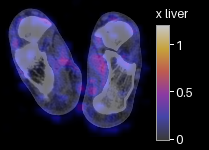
FDG PET/CT, transverse slice; fused image.
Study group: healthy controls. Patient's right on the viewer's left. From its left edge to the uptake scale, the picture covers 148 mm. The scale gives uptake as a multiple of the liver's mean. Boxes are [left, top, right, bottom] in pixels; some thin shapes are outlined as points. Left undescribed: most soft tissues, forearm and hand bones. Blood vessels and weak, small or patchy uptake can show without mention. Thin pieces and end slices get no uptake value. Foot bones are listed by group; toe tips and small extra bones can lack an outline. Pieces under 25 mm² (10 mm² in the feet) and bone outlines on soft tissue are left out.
The slice passes through the ankles or feet.
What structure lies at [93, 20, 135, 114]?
Left tarsal bones, mean uptake 0.1 times the liver's.
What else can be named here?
Right tarsal bones: [15, 16, 54, 97]; mean uptake 0.1 times the liver's